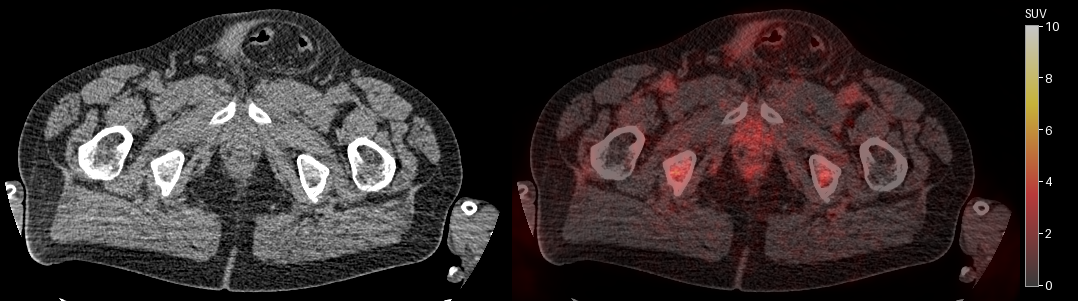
[18F]FDG PET/CT, transverse slice; left: CT; right: fused PET/CT.
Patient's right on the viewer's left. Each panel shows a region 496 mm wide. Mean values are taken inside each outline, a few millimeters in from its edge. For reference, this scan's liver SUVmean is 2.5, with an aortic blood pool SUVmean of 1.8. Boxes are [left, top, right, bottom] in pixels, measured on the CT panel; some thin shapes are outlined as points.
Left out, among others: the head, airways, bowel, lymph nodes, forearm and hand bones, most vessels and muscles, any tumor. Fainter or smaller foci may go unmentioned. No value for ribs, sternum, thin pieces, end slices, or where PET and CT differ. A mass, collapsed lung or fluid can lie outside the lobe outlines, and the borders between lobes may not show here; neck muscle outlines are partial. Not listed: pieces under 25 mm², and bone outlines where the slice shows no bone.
Pelvic level.
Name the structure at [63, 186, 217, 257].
Right gluteus maximus, SUVmean about 0.5.
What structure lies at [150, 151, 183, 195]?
Right ischium, SUVmean about 2.7.
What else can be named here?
Right femur: [78, 125, 132, 180]; SUVmean about 0.6
Left gluteus maximus: [257, 201, 408, 262]; SUVmean about 0.6
Left femur: [347, 137, 395, 191]; SUVmean about 0.6
Left pubic bone: [247, 102, 271, 126]; SUVmean about 0.8
Left iliopsoas: [348, 109, 374, 134]; SUVmean about 0.7
Right pubic bone: [210, 102, 234, 126]
Left ischium: [298, 154, 329, 201]; SUVmean about 2.1
Right iliopsoas: [107, 97, 142, 123]; SUVmean about 0.9